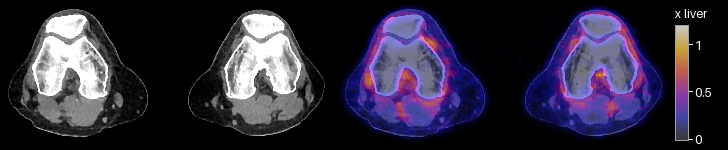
18F-FDG PET/CT, axial slice; CT on the left, PET fused with CT on the right.
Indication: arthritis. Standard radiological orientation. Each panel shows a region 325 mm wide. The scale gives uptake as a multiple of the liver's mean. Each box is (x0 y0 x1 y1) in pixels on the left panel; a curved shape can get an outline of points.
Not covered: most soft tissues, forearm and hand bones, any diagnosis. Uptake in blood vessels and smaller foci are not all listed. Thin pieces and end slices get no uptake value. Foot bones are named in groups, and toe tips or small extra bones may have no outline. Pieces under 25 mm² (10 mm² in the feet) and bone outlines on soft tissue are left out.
At or near the knees.
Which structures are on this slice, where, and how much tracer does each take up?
The left femur is at (225 32 301 99), about 0.1 x liver. Right femur (32 35 108 97): about 0.1 x liver. Left kneecap, (244 14 283 37), about 0.1 x liver. Right kneecap, (46 14 85 39), about 0.1 x liver.